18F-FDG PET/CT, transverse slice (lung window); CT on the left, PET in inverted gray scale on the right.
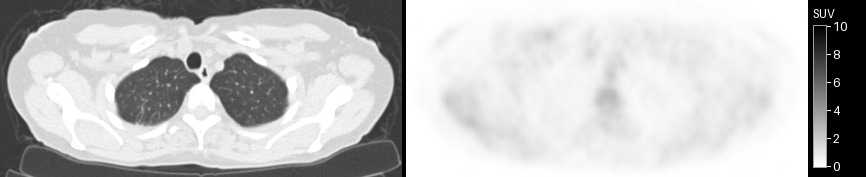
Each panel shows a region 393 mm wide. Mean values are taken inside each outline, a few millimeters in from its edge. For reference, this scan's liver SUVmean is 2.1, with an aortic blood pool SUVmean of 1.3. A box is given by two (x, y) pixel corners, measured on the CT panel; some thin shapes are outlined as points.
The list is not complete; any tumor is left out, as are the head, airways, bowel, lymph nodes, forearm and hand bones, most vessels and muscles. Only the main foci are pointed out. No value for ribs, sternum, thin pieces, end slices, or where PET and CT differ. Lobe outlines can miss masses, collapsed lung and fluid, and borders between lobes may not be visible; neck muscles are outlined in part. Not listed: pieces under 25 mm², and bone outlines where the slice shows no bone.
Chest.
Anatomy and uptake:
- Left upper lobe: (210, 54)-(288, 127); SUVmean about 0.4, well below the liver
- Right upper lobe: (115, 55)-(200, 125); SUVmean about 0.5, well below the liver
- Left deep back muscles: (205, 125)-(234, 148); SUVmean about 0.9
- Right deep back muscles: (167, 125)-(195, 147); SUVmean about 0.8
- Left clavicle: (228, 32)-(259, 48)
- Right clavicle: (130, 35)-(155, 52)
- Left scapula: outline (341, 85) (349, 87) (351, 97) (335, 108) (318, 149) (309, 150) (320, 129) (315, 121) (313, 125) (305, 123) (289, 135) (278, 137) (268, 146) (271, 139) (293, 122) (314, 117) (331, 92); SUVmean about 1.1
- Right scapula: outline (49, 81) (63, 86) (80, 111) (104, 119) (112, 132) (88, 119) (79, 118) (73, 129) (83, 148) (74, 147) (72, 135) (63, 121) (63, 108) (47, 93); SUVmean about 1.4
- Vertebra: (188, 85)-(214, 108) and outline (184, 115) (191, 115) (199, 122) (206, 120) (210, 115) (217, 115) (220, 119) (203, 132) (201, 148) (199, 148) (198, 134) (185, 121); SUVmean about 2.4
- Right ribs: (133, 60)-(147, 70) and (107, 83)-(114, 101) and (108, 112)-(123, 128) and (142, 126)-(166, 138)
- Left ribs: (250, 54)-(266, 65) and (287, 77)-(295, 91) and (282, 103)-(297, 122) and (245, 133)-(260, 136)